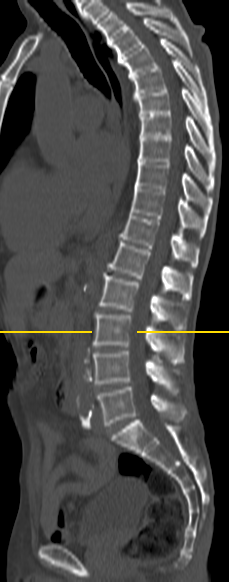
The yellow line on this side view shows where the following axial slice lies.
Level: L3.
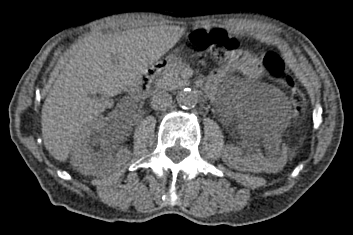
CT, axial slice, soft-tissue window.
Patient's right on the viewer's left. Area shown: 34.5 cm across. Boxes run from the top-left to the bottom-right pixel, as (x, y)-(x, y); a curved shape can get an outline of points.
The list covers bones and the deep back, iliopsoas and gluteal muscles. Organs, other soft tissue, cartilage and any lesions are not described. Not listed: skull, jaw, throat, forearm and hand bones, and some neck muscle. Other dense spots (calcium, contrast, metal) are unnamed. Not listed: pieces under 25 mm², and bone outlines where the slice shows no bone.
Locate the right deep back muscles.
At (102, 173)-(167, 211).
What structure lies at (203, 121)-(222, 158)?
Left psoas.
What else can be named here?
Left 11th rib: (314, 107)-(321, 126)
Left deep back muscles: (180, 176)-(244, 214)
Right psoas: (134, 118)-(154, 152)
L3 vertebra: outline (170, 113) (195, 117) (199, 125) (198, 155) (221, 175) (210, 171) (204, 173) (198, 168) (192, 175) (186, 166) (178, 170) (172, 188) (172, 170) (164, 164) (158, 171) (150, 166) (129, 168) (155, 151) (160, 125)
Left 12th rib: (292, 165)-(301, 174)
Right 12th rib: (57, 172)-(70, 178)